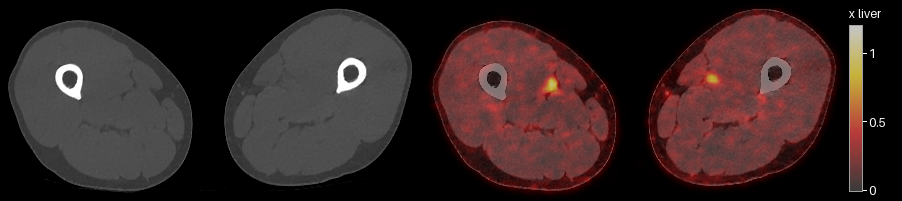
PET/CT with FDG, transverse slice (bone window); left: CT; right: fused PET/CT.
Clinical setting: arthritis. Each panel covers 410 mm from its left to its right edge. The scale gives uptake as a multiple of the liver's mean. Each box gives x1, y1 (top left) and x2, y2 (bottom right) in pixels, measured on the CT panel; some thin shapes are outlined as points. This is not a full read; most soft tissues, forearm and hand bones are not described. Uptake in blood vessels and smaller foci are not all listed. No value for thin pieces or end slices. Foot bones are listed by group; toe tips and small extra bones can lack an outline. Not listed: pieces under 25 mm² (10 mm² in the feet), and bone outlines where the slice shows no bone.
Thighs.
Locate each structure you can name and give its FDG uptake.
Outlined structures:
- Left femur: x1=336 y1=56 x2=367 y2=92; mean uptake 0.1 times the liver's
- Right femur: x1=55 y1=62 x2=83 y2=100; mean uptake 0.1 times the liver's